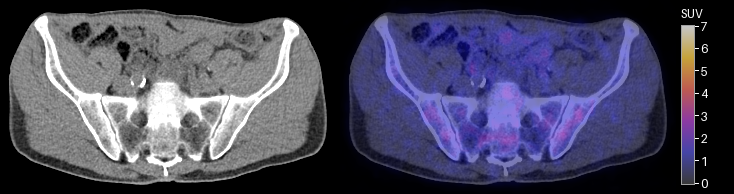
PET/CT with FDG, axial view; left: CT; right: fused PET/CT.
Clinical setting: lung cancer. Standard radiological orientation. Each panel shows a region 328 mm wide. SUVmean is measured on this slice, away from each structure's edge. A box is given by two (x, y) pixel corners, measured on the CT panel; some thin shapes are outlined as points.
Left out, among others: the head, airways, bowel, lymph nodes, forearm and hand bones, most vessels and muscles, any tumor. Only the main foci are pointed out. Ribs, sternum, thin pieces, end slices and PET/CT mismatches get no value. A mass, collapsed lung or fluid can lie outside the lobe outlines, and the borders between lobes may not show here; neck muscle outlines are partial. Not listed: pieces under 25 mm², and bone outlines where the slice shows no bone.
The slice passes through the pelvis.
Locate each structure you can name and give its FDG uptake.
On this slice:
- Left iliac artery: (207, 64)-(211, 71)
- Right iliac artery: (120, 75)-(139, 83)
- Left iliac vein: (200, 78)-(219, 92)
- Right iliac vein: (113, 78)-(128, 91)
- Left deep back muscles: (177, 162)-(194, 172)
- Right deep back muscles: (132, 159)-(159, 174); SUVmean about 0.7
- Left gluteus maximus: outline (295, 122) (303, 125) (303, 135) (291, 148) (263, 155) (234, 168) (212, 168) (243, 142) (271, 135); SUVmean about 0.6
- Right gluteus maximus: outline (29, 119) (42, 122) (56, 132) (82, 139) (116, 162) (122, 172) (98, 171) (47, 151) (30, 135); SUVmean about 0.6
- Left gluteus medius: outline (303, 50) (311, 53) (317, 67) (316, 89) (308, 107) (300, 114) (272, 121) (254, 134) (241, 137) (241, 130) (258, 108) (297, 77); SUVmean about 0.8
- Right gluteus medius: outline (20, 50) (25, 50) (28, 55) (32, 77) (43, 91) (79, 116) (86, 128) (83, 134) (47, 123) (24, 109) (12, 78) (13, 59); SUVmean about 0.8
- Left gluteus minimus: outline (295, 47) (299, 53) (296, 75) (288, 86) (270, 97) (286, 80) (289, 74) (290, 55)
- Right gluteus minimus: outline (33, 36) (39, 39) (42, 48) (43, 69) (65, 100) (44, 89) (33, 75) (30, 49); SUVmean about 0.8
- Left iliopsoas: (210, 33)-(283, 94); SUVmean about 0.8
- Right iliopsoas: (55, 36)-(120, 91); SUVmean about 0.8
- Left ilium: outline (284, 21) (297, 25) (297, 34) (289, 42) (285, 80) (254, 105) (229, 148) (219, 157) (210, 157) (210, 139) (226, 111) (226, 99) (251, 95) (277, 69) (283, 49); SUVmean about 1.7
- Right ilium: outline (40, 16) (46, 16) (46, 26) (63, 72) (83, 92) (99, 93) (100, 106) (119, 149) (116, 158) (109, 157) (100, 148) (75, 102) (47, 75) (46, 45) (35, 26); SUVmean about 1.5
- Sacrum: (103, 82)-(226, 174); SUVmean about 1.5